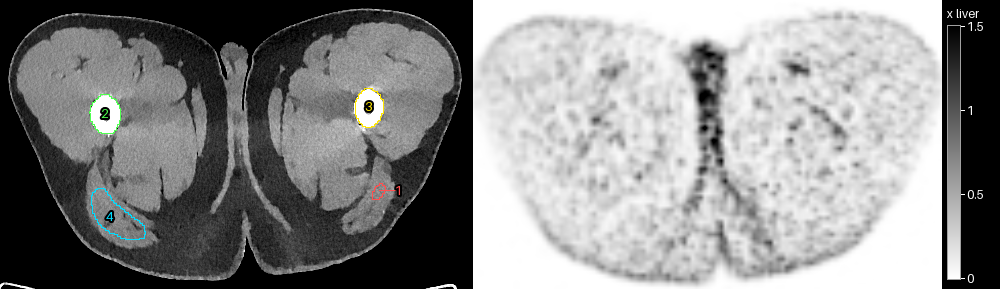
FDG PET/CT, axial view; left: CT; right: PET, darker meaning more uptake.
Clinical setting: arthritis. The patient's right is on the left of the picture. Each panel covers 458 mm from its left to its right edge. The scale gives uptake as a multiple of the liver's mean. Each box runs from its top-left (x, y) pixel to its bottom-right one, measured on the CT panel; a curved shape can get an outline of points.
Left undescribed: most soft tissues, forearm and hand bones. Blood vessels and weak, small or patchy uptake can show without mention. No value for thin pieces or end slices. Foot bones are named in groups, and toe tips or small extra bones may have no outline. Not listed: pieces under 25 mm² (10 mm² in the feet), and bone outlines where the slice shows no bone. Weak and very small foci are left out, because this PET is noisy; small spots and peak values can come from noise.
Thigh level.
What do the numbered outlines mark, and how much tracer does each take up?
1: left gluteus maximus
2: right femur, mean uptake 0.2 times the liver's
3: left femur, mean uptake 0.2 times the liver's
4: right gluteus maximus, mean uptake 0.2 times the liver's
Increased uptake between the thighs covers (217, 43) to (252, 155) (peak over 1.5 x liver, where the scale ends). Focal uptake between the thighs, at (243, 157) to (250, 166): peak uptake 1.4 times the liver's mean.